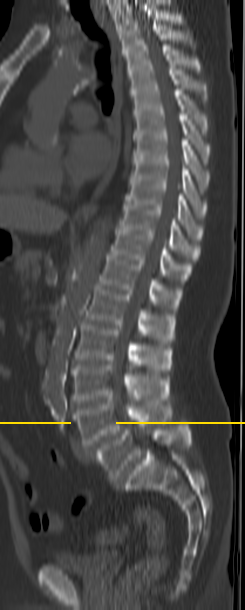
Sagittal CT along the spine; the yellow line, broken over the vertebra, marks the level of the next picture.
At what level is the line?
The slice is at L4.
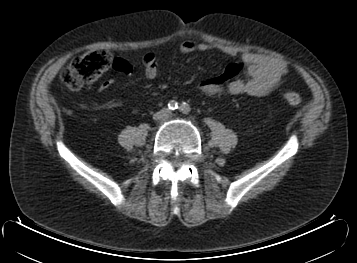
CT, axial slice, soft-tissue window.
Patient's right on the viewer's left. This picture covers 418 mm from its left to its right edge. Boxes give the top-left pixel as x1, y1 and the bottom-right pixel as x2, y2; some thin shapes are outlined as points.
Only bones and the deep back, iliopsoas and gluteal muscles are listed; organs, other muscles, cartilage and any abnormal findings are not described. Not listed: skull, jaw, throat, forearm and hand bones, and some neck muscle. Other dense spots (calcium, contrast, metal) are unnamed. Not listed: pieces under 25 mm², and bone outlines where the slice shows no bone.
[{"structure": "L4 vertebra", "location": "x1=154 y1=120 x2=200 y2=154 and outline 166,165 174,173 185,167 190,173 190,176 176,181 176,195 174,197 171,194 172,181 160,175"}, {"structure": "part of L5", "location": "x1=191 y1=166 x2=198 y2=183 and x1=152 y1=166 x2=159 y2=183 and x1=215 y1=175 x2=219 y2=179"}, {"structure": "left ilium", "location": "outline 292,136 297,141 295,153 248,189 231,207 226,201 231,184 270,162"}, {"structure": "right ilium", "location": "outline 58,141 86,167 116,184 122,201 115,205 94,184 78,173 60,154"}, {"structure": "left deep back muscles", "location": "x1=182 y1=186 x2=224 y2=224"}, {"structure": "right deep back muscles", "location": "x1=126 y1=179 x2=170 y2=223"}, {"structure": "left gluteus medius", "location": "outline 287,162 291,164 290,170 277,185 254,198 246,198 252,189"}, {"structure": "right gluteus medius", "location": "outline 66,168 73,170 92,184 100,195 90,193 79,186 69,177"}, {"structure": "left psoas", "location": "x1=208 y1=121 x2=235 y2=153"}, {"structure": "right psoas", "location": "x1=121 y1=125 x2=148 y2=150"}]